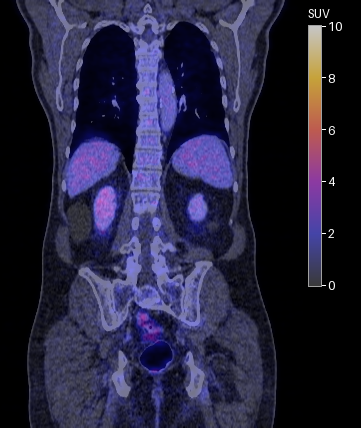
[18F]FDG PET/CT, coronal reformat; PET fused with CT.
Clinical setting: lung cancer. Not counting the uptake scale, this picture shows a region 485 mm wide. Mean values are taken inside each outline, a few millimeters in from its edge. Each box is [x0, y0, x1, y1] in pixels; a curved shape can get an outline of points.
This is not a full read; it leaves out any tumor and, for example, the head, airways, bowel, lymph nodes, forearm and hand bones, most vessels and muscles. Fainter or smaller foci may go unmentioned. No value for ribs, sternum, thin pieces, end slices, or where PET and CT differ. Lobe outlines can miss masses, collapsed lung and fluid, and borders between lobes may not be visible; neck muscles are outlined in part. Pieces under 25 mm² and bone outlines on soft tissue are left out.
The plane lies in the back part of the trunk.
The left kidney is at [187, 193, 207, 221]. The right kidney is at [93, 186, 116, 230], mean SUV 3.1. Liver, [66, 141, 118, 196], mean SUV 2.5. Lower lobe of the left lung [164, 43, 227, 159]: mean SUV 0.6. Lower lobe of the right lung [70, 60, 136, 170]: mean SUV 0.6. Upper lobe of the left lung [166, 23, 210, 52]: mean SUV 0.6. The upper lobe of the right lung is at [82, 26, 133, 68], mean SUV 0.5. The spleen is at [172, 135, 232, 189], mean SUV 2.3. Aorta, [159, 71, 176, 130], mean SUV 2.1. Left paraspinal muscles, [153, 0, 171, 20], mean SUV 0.8. The right paraspinal muscles are at [124, 0, 142, 22], mean SUV 0.9. Left gluteus maximus [215, 312, 259, 427]: mean SUV 0.5. The right gluteus maximus is at [46, 319, 98, 427], mean SUV 0.5. The left gluteus medius is at [201, 270, 229, 333], mean SUV 0.6. Right gluteus medius, [68, 276, 98, 329], mean SUV 0.6. Left psoas muscle: outline 162,201 165,205 165,211 168,216 171,232 167,226 164,216 162,215. The right psoas muscle is at [115, 195, 130, 245], mean SUV 0.9. Left iliac bone, [181, 261, 212, 326], mean SUV 1.2. The left pelvic bone is at [184, 351, 203, 397], mean SUV 0.9. Right iliac bone outline 81,267 88,267 101,280 108,280 110,283 110,307 114,312 118,326 112,329 103,328 98,300 90,283 78,273: mean SUV 0.9. Right pelvic bone, [112, 351, 129, 395], mean SUV 1.1. Sacrum, [110, 274, 183, 324], mean SUV 1.3. Left scapula, outline 240,0 253,0 253,3 252,5 249,5 246,9 245,14 240,23 240,25 238,26 236,32 237,42 238,43 238,59 239,60 239,74 238,75 238,85 237,86 237,93 239,102 237,110 234,110 233,103 235,98 236,86 238,80 238,58 236,52 236,45 232,30 229,27 227,27 226,25 221,25 220,21 224,21 225,23 233,23 234,22 242,7 242,4, mean SUV 0.8. The right scapula is at outline 49,0 63,0 60,7 67,23 85,24 84,27 73,25 68,30 63,41 59,62 61,110 57,108 56,104 56,88 59,83 59,58 65,28, mean SUV 0.8. Vertebrae (parts of 16 levels), [144, 4, 150, 12] and [137, 15, 156, 25] and [129, 23, 143, 33] and [152, 23, 165, 33] and [138, 39, 159, 55] and [137, 56, 158, 70] and [137, 69, 156, 83] and [137, 84, 155, 98] and [140, 99, 156, 114] and [138, 116, 159, 130] and [136, 133, 161, 147] and [133, 150, 161, 168] and [131, 171, 160, 189] and [131, 191, 158, 211] and [131, 218, 137, 228] and [152, 218, 160, 230] and [119, 237, 139, 260] and [150, 237, 175, 262] and outline 159,255 163,255 163,260 165,261 165,266 167,268 179,265 179,269 176,269 175,271 166,271 165,269 162,269 161,273 157,275 156,272 153,271 152,265 156,265 159,262 and outline 128,257 132,257 133,264 139,265 140,267 135,275 133,275 129,269 127,271 120,271 119,269 115,271 114,269 114,267 119,267 124,270, mean SUV 1.9. Right ribs at outline 101,21 109,21 110,23 111,21 114,21 115,23 121,23 122,24 124,24 125,26 129,26 129,31 125,31 124,29 122,29 122,28 120,27 119,25 117,25 116,23 108,23 107,25 101,25 100,27 96,27 95,29 94,29 95,26 96,26 98,23 100,23 and [134, 38, 137, 46] and [82, 39, 88, 48] and [76, 60, 81, 70] and [73, 79, 78, 89] and [73, 98, 77, 110] and [71, 120, 74, 132] and [66, 146, 69, 157] and [62, 180, 64, 189]. Left ribs: [166, 23, 173, 29] and [195, 23, 207, 33] and [159, 38, 162, 46] and [211, 41, 217, 52] and [216, 58, 221, 68] and [220, 77, 224, 87] and [222, 96, 226, 106] and [225, 118, 227, 130] and [230, 146, 233, 157] and [233, 182, 236, 190].